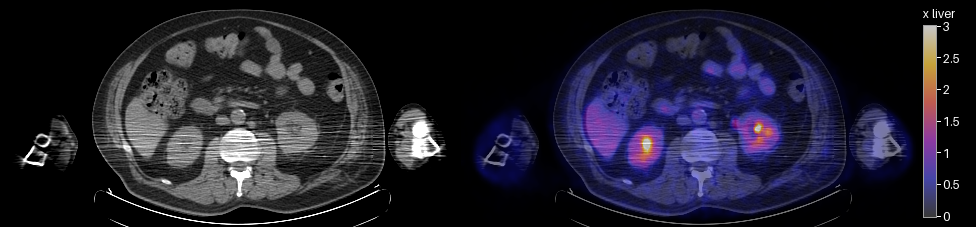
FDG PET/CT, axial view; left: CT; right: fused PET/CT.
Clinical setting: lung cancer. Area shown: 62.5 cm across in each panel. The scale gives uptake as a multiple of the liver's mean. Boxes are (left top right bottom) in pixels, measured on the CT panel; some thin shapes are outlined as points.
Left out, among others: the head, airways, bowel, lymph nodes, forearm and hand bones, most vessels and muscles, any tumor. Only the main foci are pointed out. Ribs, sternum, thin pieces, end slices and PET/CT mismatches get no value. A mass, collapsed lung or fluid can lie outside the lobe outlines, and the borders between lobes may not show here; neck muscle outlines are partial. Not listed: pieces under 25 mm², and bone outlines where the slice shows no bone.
Abdomen.
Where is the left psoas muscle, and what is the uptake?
At (260 136 274 166); about 0.4 x liver.
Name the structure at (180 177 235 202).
Right paraspinal muscles, about 0.3 x liver.
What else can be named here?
Pancreas: (214 97 224 104)
Liver: (125 97 167 157); mean uptake on this slice 0.9 times the whole liver's mean
Right rib: (161 179 169 183)
IVC: (216 116 229 125)
Right kidney: (167 127 202 166); about 1.6 x liver
Aorta: (230 108 245 125); about 0.7 x liver
Vertebrae (parts of two levels): (225 130 253 141) and (222 154 243 161) and outline 232,171 239,173 247,171 249,175 241,180 241,194 239,196 237,195 238,181 231,174
Left paraspinal muscles: (244 174 294 198); about 0.3 x liver
Right psoas muscle: (204 141 217 171); about 0.4 x liver
Left kidney: (275 111 317 152); about 1.2 x liver
On PET there is increased uptake at (293 123 301 132), in or next to the left kidney (peak above the display maximum of 3 x liver). On PET there is increased uptake at (181 136 190 154), in or next to the right kidney (peak above the display maximum of 3 x liver).